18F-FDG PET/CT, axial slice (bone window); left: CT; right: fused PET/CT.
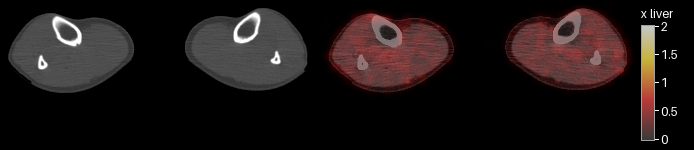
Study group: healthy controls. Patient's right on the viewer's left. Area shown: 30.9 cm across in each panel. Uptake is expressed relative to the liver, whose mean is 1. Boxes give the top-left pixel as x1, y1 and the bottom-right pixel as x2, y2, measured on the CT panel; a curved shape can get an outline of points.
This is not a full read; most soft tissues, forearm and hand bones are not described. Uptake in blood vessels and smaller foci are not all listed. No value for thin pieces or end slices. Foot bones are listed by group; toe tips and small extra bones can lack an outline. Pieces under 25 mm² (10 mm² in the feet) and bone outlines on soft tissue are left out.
The slice passes through the lower legs.
Outlined structures:
- Left fibula: x1=270 y1=51 x2=280 y2=64
- Right fibula: x1=37 y1=55 x2=47 y2=69
- Left tibia: x1=233 y1=11 x2=260 y2=44; mean uptake 0.1 times the liver's
- Right tibia: x1=51 y1=15 x2=82 y2=47; mean uptake 0.1 times the liver's